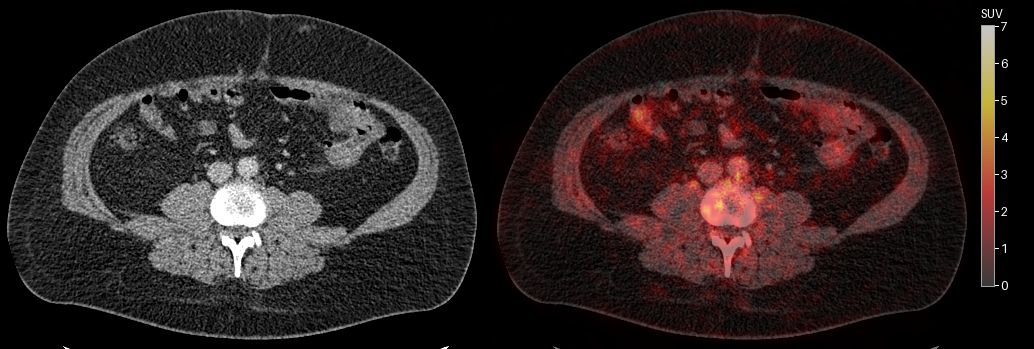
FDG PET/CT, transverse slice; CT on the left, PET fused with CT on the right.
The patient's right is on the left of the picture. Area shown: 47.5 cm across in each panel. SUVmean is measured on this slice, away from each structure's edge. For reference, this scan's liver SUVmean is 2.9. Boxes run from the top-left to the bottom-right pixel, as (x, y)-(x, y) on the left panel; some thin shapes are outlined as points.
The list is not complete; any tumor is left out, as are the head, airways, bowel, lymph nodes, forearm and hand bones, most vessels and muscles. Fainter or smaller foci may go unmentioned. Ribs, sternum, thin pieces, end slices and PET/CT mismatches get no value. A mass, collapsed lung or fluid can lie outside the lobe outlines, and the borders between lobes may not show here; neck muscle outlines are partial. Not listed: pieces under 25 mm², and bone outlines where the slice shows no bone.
Abdominal level.
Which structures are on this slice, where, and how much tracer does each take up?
Aorta (237, 157)-(257, 176): SUVmean 2.2, below the liver. The inferior vena cava is at (208, 161)-(231, 182), SUVmean 1.7, below the liver. The left deep back muscles are at (244, 241)-(316, 287), SUVmean 0.8. The right deep back muscles are at (154, 243)-(231, 280), SUVmean 0.9. The left psoas is at (271, 191)-(317, 230), SUVmean 1.0. The right psoas is at (164, 183)-(210, 228), SUVmean 1.1. The vertebrae (parts of two levels) are at (210, 188)-(263, 225) and (252, 233)-(261, 245) and outline (222, 237) (228, 237) (236, 245) (247, 237) (252, 239) (251, 247) (245, 247) (241, 254) (238, 276) (235, 276) (232, 251) (228, 245) (222, 244).